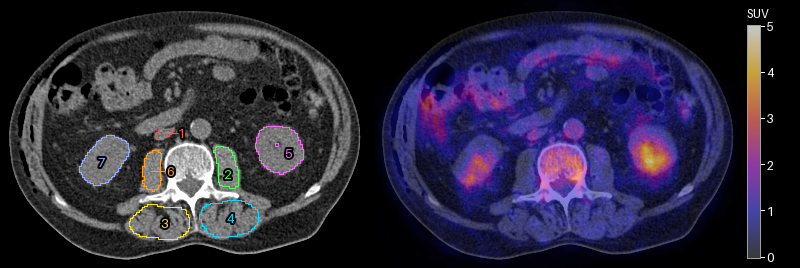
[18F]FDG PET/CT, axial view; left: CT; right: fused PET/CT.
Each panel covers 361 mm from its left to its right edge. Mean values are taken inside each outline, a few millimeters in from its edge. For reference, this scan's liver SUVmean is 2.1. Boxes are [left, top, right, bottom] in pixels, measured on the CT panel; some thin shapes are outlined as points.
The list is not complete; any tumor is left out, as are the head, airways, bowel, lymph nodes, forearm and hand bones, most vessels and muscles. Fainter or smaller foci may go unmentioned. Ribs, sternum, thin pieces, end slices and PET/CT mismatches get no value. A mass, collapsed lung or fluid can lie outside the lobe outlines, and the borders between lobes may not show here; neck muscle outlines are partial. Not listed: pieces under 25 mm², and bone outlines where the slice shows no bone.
The slice passes through the abdomen.
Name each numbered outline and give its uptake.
1: inferior vena cava
2: left psoas, SUVmean 0.9
3: right deep back muscles, SUVmean 0.7
4: left deep back muscles, SUVmean 0.8
5: left kidney, SUVmean 2.5, above the liver
6: right psoas, SUVmean 0.5
7: right kidney, SUVmean 1.7, below the liver
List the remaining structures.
Aorta: [190, 118, 211, 139]; SUVmean 1.7, below the liver
Vertebra: outline 184,143 206,147 212,158 209,178 212,186 221,192 237,193 237,197 215,197 212,194 198,197 194,203 194,216 185,199 139,200 167,188 169,177 164,168 167,152; SUVmean 2.4
Left rib: [306, 184, 320, 196]
Increased uptake in or close to the left kidney lies at [273, 156, 280, 164]; peak SUV 4.7 in this picture.